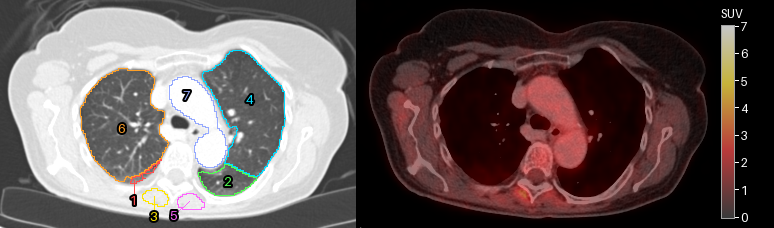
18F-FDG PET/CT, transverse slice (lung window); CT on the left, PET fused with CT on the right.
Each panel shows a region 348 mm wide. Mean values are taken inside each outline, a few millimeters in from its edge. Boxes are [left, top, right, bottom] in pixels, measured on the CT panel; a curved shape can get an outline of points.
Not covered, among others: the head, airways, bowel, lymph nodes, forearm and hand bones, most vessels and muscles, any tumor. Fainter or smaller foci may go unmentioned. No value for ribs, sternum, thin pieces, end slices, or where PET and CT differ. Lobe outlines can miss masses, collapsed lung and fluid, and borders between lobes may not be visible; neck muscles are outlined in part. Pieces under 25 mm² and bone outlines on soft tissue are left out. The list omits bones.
The slice passes through the chest.
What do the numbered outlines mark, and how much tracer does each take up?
1: right lower lobe
2: left lower lobe, SUVmean 0.7
3: right deep back muscles, SUVmean 1.9
4: left upper lobe, SUVmean 0.5
5: left deep back muscles, SUVmean 1.5
6: right upper lobe, SUVmean 0.6
7: aorta, SUVmean 1.9